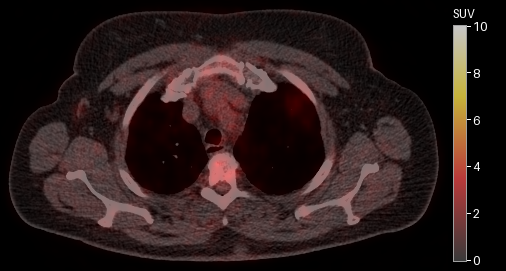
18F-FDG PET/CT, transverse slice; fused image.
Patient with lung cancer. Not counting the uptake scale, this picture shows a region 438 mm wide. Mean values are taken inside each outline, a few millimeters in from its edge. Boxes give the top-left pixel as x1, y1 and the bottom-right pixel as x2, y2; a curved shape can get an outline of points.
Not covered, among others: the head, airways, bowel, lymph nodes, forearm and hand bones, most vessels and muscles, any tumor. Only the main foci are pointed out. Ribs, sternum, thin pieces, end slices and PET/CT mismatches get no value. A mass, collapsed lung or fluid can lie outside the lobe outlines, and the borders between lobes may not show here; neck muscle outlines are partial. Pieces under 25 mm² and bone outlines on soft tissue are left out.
Thoracic level.
[{"structure": "left upper lobe", "location": "x1=235 y1=85 x2=323 y2=194", "uptake": "SUVmean about 0.5"}, {"structure": "right upper lobe", "location": "x1=127 y1=96 x2=206 y2=194", "uptake": "SUVmean about 0.4"}, {"structure": "left deep back muscles", "location": "x1=229 y1=199 x2=261 y2=226", "uptake": "SUVmean about 0.6"}, {"structure": "right deep back muscles", "location": "x1=181 y1=201 x2=218 y2=229", "uptake": "SUVmean about 0.7"}, {"structure": "left scapula", "location": "outline 367,163 375,163 378,169 364,177 351,200 352,213 358,218 356,222 348,223 344,209 338,205 327,205 297,217 296,211 302,205 318,205 352,190", "uptake": "SUVmean about 1.0"}, {"structure": "right scapula", "location": "outline 76,170 82,170 91,186 107,198 145,208 151,221 136,213 119,211 109,226 100,224 106,208 82,180 67,177 68,172", "uptake": "SUVmean about 0.9"}, {"structure": "sternum", "location": "x1=194 y1=54 x2=245 y2=83"}, {"structure": "vertebra", "location": "outline 218,154 234,162 235,187 254,198 238,195 221,207 201,194 204,188 209,188 216,195 223,196 232,189 226,180 210,184 210,161", "uptake": "SUVmean about 2.5"}, {"structure": "right ribs", "location": "outline 152,79 154,83 144,94 131,118 124,126 125,113 128,107 139,90 and x1=161 y1=90 x2=175 y2=101 and x1=121 y1=170 x2=148 y2=197"}, {"structure": "left ribs", "location": "x1=284 y1=73 x2=315 y2=104 and x1=302 y1=161 x2=331 y2=194"}]